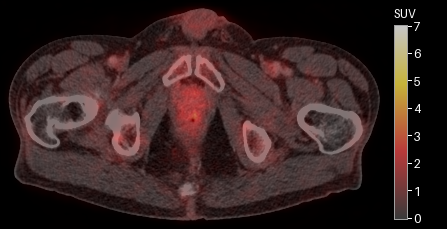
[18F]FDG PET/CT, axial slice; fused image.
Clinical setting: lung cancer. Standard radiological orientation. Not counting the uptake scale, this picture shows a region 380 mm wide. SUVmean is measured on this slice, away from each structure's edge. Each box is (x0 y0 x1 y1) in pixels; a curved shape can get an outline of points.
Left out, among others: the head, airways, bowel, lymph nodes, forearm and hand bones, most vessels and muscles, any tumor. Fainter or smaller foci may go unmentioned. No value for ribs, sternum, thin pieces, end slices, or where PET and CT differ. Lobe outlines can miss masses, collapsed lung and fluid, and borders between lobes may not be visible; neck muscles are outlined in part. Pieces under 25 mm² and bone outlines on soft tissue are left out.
Pelvis.
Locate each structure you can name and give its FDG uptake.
[{"structure": "right femoral artery", "location": "(109 56 117 65)"}, {"structure": "left gluteus maximus", "location": "(206 157 347 205)", "uptake": "SUVmean 0.3"}, {"structure": "right gluteus maximus", "location": "(29 150 171 206)", "uptake": "SUVmean 0.3"}, {"structure": "left iliopsoas", "location": "(289 78 319 100)", "uptake": "SUVmean 0.5"}, {"structure": "right iliopsoas", "location": "(67 64 103 86)", "uptake": "SUVmean 0.6"}, {"structure": "left ischium", "location": "(243 121 271 163)", "uptake": "SUVmean 1.0"}, {"structure": "left pubic bone", "location": "(195 55 223 92)", "uptake": "SUVmean 1.2"}, {"structure": "right ischium", "location": "(109 112 139 156)", "uptake": "SUVmean 1.0"}, {"structure": "right pubic bone", "location": "(163 55 191 86)", "uptake": "SUVmean 1.4"}, {"structure": "coccyx or lowest sacrum", "location": "(181 183 194 194)"}, {"structure": "left femur", "location": "(297 103 361 154)", "uptake": "SUVmean 0.3"}, {"structure": "right femur", "location": "(25 92 100 147)", "uptake": "SUVmean 0.3"}]